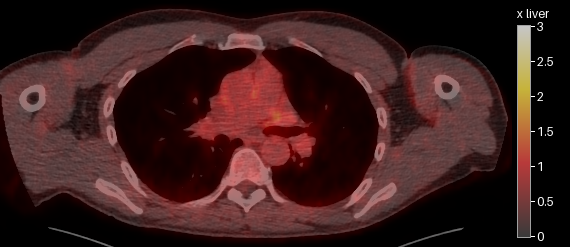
FDG PET/CT, axial view; PET fused with CT.
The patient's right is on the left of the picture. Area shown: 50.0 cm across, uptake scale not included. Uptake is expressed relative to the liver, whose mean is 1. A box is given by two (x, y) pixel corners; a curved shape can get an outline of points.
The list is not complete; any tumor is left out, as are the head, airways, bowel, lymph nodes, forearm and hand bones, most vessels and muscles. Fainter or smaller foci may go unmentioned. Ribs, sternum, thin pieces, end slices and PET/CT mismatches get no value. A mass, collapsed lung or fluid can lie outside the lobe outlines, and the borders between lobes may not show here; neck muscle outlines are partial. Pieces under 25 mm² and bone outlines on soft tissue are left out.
The slice passes through the chest.
Anatomy and uptake:
Left lower lobe: (272, 149)-(364, 205); mean uptake 0.3 times the liver's
Right lower lobe: (141, 140)-(240, 201); mean uptake 0.3 times the liver's
Left upper lobe: (264, 48)-(377, 170); mean uptake 0.2 times the liver's
Right upper lobe: (113, 47)-(252, 178); mean uptake 0.2 times the liver's
Aorta: (221, 71)-(252, 102) and (261, 137)-(289, 165); mean uptake 0.8 times the liver's
Pulmonary artery: (212, 67)-(280, 131) and (301, 141)-(310, 153); mean uptake 0.8 times the liver's
Left deep back muscles: (251, 201)-(288, 223); mean uptake 0.5 times the liver's
Right deep back muscles: (206, 201)-(240, 223); mean uptake 0.5 times the liver's
Left humerus: (434, 75)-(459, 99); mean uptake 0.3 times the liver's
Right humerus: (19, 85)-(44, 111); mean uptake 0.2 times the liver's
Left scapula: outline (389, 183) (395, 185) (394, 192) (356, 217) (355, 214) (365, 206) (371, 197)
Right scapula: outline (99, 178) (119, 188) (134, 205) (141, 209) (141, 212) (135, 212) (118, 198) (100, 190) (96, 185); mean uptake 0.4 times the liver's
Sternum: (221, 33)-(263, 49)
Vertebrae (parts of two levels): (228, 149)-(267, 185) and (229, 189)-(240, 194) and (252, 189)-(263, 194) and (228, 194)-(265, 211); mean uptake 0.7 times the liver's
Right ribs: (169, 40)-(187, 53) and (118, 71)-(134, 86) and (104, 98)-(113, 116) and (107, 126)-(116, 145) and (121, 163)-(145, 196) and (192, 178)-(228, 206)
Left ribs: (295, 41)-(320, 56) and (355, 74)-(371, 91) and (377, 107)-(385, 126) and (375, 143)-(384, 160) and (345, 178)-(370, 207) and (265, 178)-(284, 202)